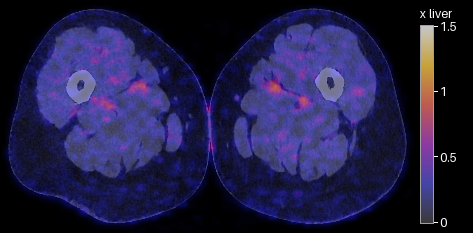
FDG PET/CT, transverse slice; fused image.
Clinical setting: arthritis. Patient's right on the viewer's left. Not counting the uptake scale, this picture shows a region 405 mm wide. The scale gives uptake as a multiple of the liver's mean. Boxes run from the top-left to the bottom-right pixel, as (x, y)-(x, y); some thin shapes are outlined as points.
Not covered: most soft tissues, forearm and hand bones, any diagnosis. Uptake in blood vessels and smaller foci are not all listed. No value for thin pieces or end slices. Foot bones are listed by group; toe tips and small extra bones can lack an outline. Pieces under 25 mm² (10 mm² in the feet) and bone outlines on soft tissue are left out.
Thigh level.
| Structure | Location | Uptake |
|---|---|---|
| left femur | (316, 66)-(344, 100) | mean uptake 0.1 times the liver's |
| right femur | (66, 69)-(95, 102) | mean uptake 0.2 times the liver's |